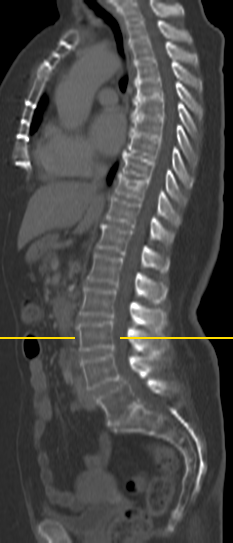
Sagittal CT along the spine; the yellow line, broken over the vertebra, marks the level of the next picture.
The line crosses the L3 vertebral body.
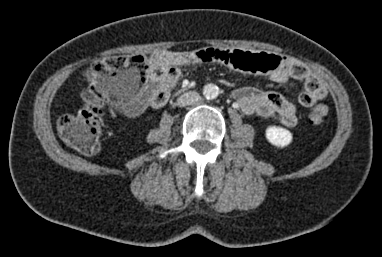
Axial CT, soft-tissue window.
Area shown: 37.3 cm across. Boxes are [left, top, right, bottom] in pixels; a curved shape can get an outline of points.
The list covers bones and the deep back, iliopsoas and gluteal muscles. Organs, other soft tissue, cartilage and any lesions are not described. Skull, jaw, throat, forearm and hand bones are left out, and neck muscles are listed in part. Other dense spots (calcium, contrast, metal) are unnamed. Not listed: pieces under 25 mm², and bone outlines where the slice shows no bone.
L3 at outline 200,105 215,108 221,114 224,135 219,143 196,138 187,144 202,156 218,148 215,160 204,165 199,195 196,194 196,161 193,158 188,160 184,150 171,150 162,157 162,154 183,143 185,116. The left paraspinal muscles are at [206, 162, 262, 210]. The right paraspinal muscles are at [134, 161, 193, 207]. Left psoas muscle: [229, 111, 252, 149]. The right psoas muscle is at [149, 114, 173, 144].